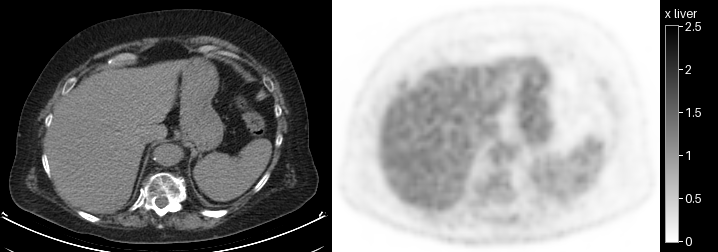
18F-FDG PET/CT, axial view; left: CT; right: PET, darker meaning more uptake.
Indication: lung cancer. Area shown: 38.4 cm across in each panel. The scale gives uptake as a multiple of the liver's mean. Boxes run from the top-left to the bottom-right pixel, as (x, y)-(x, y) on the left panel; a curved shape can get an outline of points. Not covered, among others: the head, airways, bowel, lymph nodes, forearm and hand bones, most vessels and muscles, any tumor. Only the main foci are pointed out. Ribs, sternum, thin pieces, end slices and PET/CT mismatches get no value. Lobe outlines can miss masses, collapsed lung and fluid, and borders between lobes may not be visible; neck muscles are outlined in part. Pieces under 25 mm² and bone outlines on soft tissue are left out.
Abdomen.
Structures:
Liver: (45, 60)-(186, 213); mean uptake on this slice 1.0 times the whole liver's mean
Spleen: (193, 138)-(271, 201); mean uptake 0.7 times the liver's
Stomach: (180, 57)-(224, 151); mean uptake 1.0 times the liver's
Aorta: (153, 143)-(183, 165); mean uptake 0.9 times the liver's
Inferior vena cava: (144, 132)-(156, 142)
Left deep back muscles: (164, 214)-(207, 229); mean uptake 0.5 times the liver's
Right deep back muscles: (119, 212)-(154, 225); mean uptake 0.4 times the liver's
Vertebra: (145, 173)-(180, 215); mean uptake 0.9 times the liver's
Right ribs: (63, 79)-(74, 92) and (45, 114)-(51, 126) and (42, 155)-(48, 175) and (131, 191)-(144, 209) and (78, 211)-(98, 221)
Left ribs: (276, 105)-(280, 116) and (276, 135)-(281, 146) and (255, 174)-(269, 191) and (200, 211)-(226, 217)